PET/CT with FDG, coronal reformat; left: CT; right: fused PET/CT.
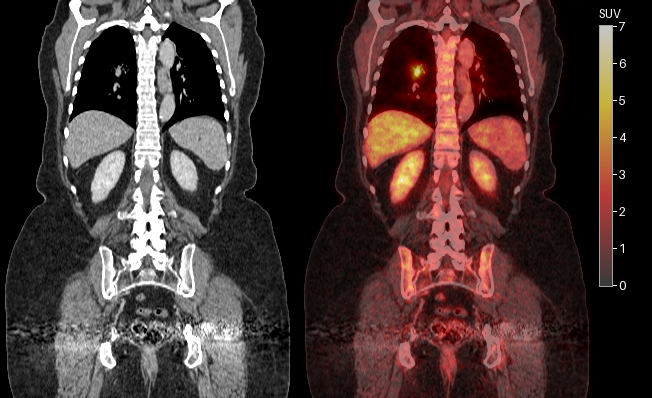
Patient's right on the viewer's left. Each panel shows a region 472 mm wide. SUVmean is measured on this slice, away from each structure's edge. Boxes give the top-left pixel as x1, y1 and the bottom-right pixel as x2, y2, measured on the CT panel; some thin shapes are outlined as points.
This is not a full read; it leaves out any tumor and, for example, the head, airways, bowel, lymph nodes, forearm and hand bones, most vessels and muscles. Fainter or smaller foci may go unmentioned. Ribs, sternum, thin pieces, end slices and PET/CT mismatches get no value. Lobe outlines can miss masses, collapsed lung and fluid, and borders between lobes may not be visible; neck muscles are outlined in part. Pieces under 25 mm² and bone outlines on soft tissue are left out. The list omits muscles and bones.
The plane lies in the back part of the trunk.
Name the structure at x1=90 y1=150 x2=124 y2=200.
Right kidney, SUVmean 4.1.
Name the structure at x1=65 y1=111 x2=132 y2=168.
Liver, SUVmean 3.9.
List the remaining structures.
Left upper lobe: outline 170,24 178,24 186,30 197,34 204,41 207,50 206,48 198,48 188,44 178,29 167,29
Right lower lobe: x1=70 y1=47 x2=135 y2=127; SUVmean 0.9
Spleen: x1=169 y1=116 x2=226 y2=170; SUVmean 2.7
Left kidney: x1=170 y1=150 x2=197 y2=190; SUVmean 3.3
Left lower lobe: x1=162 y1=30 x2=224 y2=130; SUVmean 0.7
Right upper lobe: x1=89 y1=26 x2=133 y2=52; SUVmean 0.8
Aorta: x1=159 y1=39 x2=173 y2=70 and x1=159 y1=92 x2=174 y2=121; SUVmean 2.5
On PET there is increased uptake at x1=100 y1=176 x2=105 y2=181, in or next to the right kidney (peak SUV 6.4 in this picture).
There is a focus of increased uptake in the chest, right of the midline (peak SUV 5.9 in this picture), at x1=115 y1=69 x2=121 y2=72.